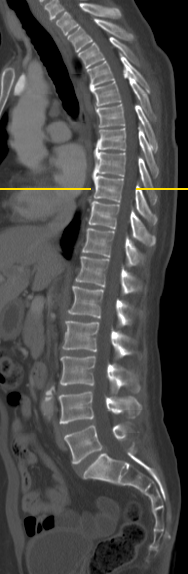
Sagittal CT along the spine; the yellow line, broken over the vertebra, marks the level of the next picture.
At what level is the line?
The line crosses the T9 vertebral body.
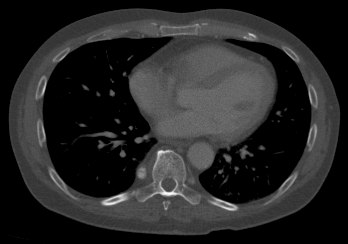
Transverse CT slice, bone window.
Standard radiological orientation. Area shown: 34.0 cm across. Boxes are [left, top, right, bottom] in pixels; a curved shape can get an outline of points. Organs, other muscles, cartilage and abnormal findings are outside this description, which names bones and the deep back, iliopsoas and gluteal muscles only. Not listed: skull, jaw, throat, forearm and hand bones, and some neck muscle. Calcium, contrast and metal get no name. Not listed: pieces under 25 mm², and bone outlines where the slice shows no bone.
Labeled structures:
Part of T8: [163, 201, 169, 209]
T9: [136, 150, 200, 203]
Left rib 4: [252, 35, 257, 40]
Left rib 5: [282, 47, 298, 61]
Left rib 6: [309, 86, 317, 108]
Left rib 7: [307, 126, 315, 151]
Left rib 8: [262, 173, 295, 205]
Left rib 9: [207, 196, 237, 209]
Right rib 4: [87, 32, 109, 41]
Right rib 5: [53, 49, 69, 61]
Right rib 6: [36, 76, 46, 100]
Right rib 7: [38, 119, 44, 146]
Right rib 8: [50, 169, 78, 200]
Right rib 9: [102, 188, 139, 205] and [138, 170, 146, 179]
Sternum: [159, 24, 198, 35]
Left paraspinal muscles: [170, 199, 217, 220]
Right paraspinal muscles: [121, 198, 161, 217]